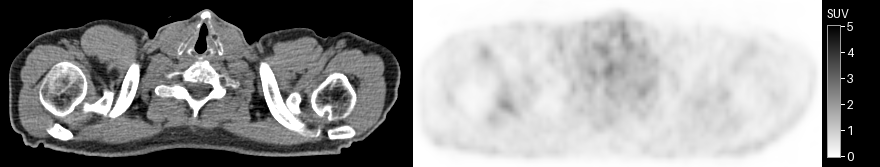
FDG PET/CT, axial slice; CT on the left, PET in inverted gray scale on the right.
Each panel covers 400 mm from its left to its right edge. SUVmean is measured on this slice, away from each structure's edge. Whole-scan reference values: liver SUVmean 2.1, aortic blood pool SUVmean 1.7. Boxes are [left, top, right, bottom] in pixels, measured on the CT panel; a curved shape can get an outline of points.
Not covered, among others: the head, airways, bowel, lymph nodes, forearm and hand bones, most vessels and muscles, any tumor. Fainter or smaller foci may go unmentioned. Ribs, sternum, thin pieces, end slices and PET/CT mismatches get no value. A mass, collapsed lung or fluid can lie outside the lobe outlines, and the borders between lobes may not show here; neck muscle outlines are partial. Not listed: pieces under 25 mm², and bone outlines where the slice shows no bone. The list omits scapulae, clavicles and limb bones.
Level of the thoracic inlet.
[{"structure": "left deep back muscles", "location": "[202, 103, 227, 125]", "uptake": "SUVmean about 0.8"}, {"structure": "right deep back muscles", "location": "[162, 100, 187, 122]", "uptake": "SUVmean about 0.9"}, {"structure": "vertebrae (parts of two levels)", "location": "outline 200,62 208,62 220,76 219,83 225,88 225,94 209,98 194,115 189,102 177,95 186,93 194,101 202,101 215,89 214,85 184,80 182,74 168,76 182,73 and [226, 79, 239, 87] and [155, 85, 185, 97]", "uptake": "SUVmean about 1.8"}]